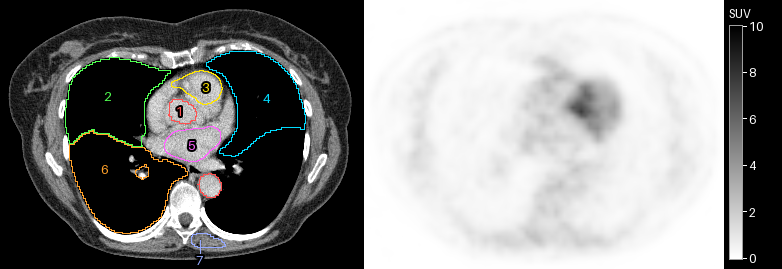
FDG PET/CT, transverse slice; CT on the left, PET in inverted gray scale on the right.
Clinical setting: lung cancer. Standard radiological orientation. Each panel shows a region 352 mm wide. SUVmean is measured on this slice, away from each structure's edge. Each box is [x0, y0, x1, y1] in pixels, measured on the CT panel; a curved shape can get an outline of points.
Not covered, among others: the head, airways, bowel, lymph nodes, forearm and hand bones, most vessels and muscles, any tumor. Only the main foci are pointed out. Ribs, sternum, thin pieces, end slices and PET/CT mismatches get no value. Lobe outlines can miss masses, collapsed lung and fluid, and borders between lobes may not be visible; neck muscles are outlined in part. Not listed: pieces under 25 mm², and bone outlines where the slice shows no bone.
Chest.
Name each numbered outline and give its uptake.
1: aorta, SUVmean 1.6
2: right middle lobe, SUVmean 0.3
3: right ventricle, SUVmean 2.3
4: left upper lobe, SUVmean 0.8
5: left atrium, SUVmean 1.4
6: right lower lobe, SUVmean 0.4
7: left deep back muscles, SUVmean 1.4
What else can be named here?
Left lower lobe: [205, 128, 304, 233]; SUVmean 0.5
Right atrium: [145, 86, 169, 130]; SUVmean 1.1
Right deep back muscles: [151, 233, 181, 247]; SUVmean 1.9
Left scapula: [309, 154, 326, 181]
Right scapula: [46, 153, 61, 174]
Sternum: [168, 51, 193, 67]
Vertebrae (parts of two levels): [156, 182, 201, 237] and [177, 230, 195, 241]
Right ribs: [66, 65, 79, 81] and [59, 101, 64, 116] and [63, 134, 68, 156] and outline 167,208 170,215 165,224 153,236 144,240 123,241 108,237 94,223 94,219 106,230 127,236 153,226
Left ribs: [245, 44, 256, 49] and [289, 70, 301, 83] and [303, 99, 312, 115] and [303, 133, 308, 158] and outline 203,209 215,226 228,233 251,234 266,227 268,229 258,237 244,240 225,238 205,225 201,218